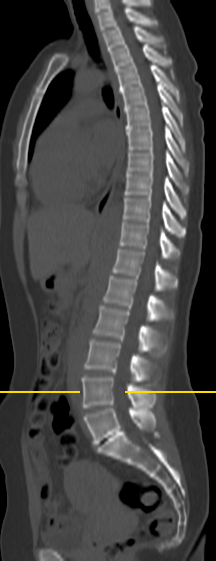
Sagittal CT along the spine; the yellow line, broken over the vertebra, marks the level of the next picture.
The line crosses the L4 vertebral body.
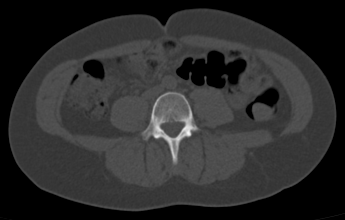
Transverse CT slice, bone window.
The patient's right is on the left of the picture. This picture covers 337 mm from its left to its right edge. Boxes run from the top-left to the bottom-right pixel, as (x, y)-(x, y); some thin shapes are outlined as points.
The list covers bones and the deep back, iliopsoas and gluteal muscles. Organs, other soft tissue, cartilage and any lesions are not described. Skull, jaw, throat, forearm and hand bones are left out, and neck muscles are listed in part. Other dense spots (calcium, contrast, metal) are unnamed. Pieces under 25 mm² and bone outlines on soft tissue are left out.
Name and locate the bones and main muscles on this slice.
Structures:
L4 vertebra: (141, 92)-(197, 163)
Left deep back muscles: (181, 138)-(240, 181)
Right deep back muscles: (109, 141)-(169, 184)
Left psoas: (192, 88)-(229, 124)
Right psoas: (112, 96)-(148, 129)